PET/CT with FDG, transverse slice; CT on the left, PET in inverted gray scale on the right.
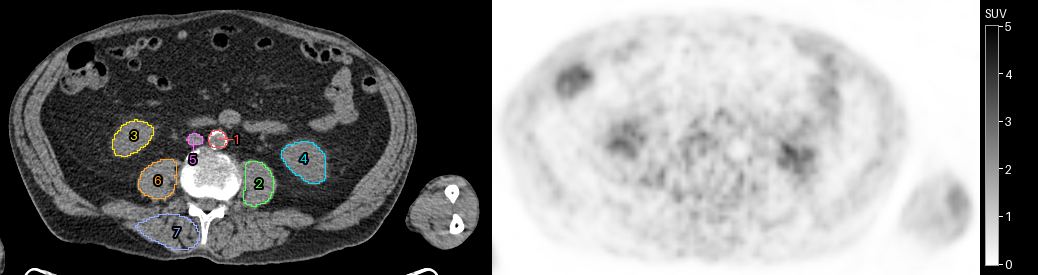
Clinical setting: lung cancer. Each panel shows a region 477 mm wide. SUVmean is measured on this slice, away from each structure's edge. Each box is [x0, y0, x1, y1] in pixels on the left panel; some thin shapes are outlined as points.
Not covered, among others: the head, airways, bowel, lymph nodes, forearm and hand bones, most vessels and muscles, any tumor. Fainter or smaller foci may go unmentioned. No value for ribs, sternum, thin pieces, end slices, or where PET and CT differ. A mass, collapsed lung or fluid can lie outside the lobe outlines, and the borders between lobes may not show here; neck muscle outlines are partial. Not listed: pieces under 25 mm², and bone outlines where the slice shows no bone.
Abdomen.
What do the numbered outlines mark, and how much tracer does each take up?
1: aorta, SUVmean 1.7
2: left psoas, SUVmean 1.1
3: right kidney, SUVmean 2.3
4: left kidney, SUVmean 2.3
5: inferior vena cava
6: right psoas, SUVmean 1.3
7: right deep back muscles, SUVmean 0.7
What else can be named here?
Left deep back muscles: [211, 217, 280, 255]; SUVmean 0.7
Vertebra: outline 183,168 193,176 195,188 213,187 224,191 232,179 240,179 239,187 227,198 192,195 181,186 181,176 185,173 and outline 191,207 205,214 214,210 222,210 222,216 215,216 208,224 205,243 201,243 200,217 189,213